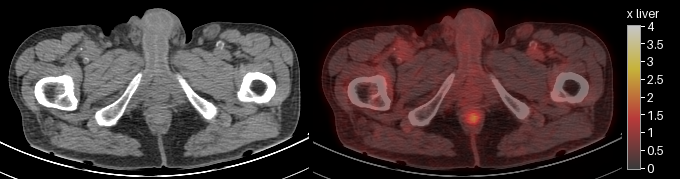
[18F]FDG PET/CT, transverse slice; left: CT; right: fused PET/CT.
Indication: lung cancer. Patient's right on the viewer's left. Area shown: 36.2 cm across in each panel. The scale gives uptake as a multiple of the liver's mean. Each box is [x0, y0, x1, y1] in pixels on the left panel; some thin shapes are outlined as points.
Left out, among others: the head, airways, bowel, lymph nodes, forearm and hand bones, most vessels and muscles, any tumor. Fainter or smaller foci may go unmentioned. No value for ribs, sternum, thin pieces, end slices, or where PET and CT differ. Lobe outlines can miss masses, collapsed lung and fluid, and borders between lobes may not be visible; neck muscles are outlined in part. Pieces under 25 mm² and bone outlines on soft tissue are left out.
The slice passes through the pelvis.
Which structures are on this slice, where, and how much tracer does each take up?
| Structure | Location | Uptake |
|---|---|---|
| left gluteus maximus | [186, 113, 277, 156] | mean uptake 0.4 times the liver's |
| right gluteus maximus | [42, 120, 139, 155] | mean uptake 0.4 times the liver's |
| right iliopsoas | [65, 62, 79, 78] | - |
| left inferior pubic (ischiopubic) ramus and ischium | outline 178,76 194,93 215,108 213,117 204,117 191,103 177,79 | mean uptake 0.3 times the liver's |
| right inferior pubic (ischiopubic) ramus and ischium | outline 138,74 141,74 140,80 114,124 98,124 96,113 116,101 | mean uptake 0.3 times the liver's |
| left femur | [238, 72, 275, 102] | mean uptake 0.3 times the liver's |
| right femur | [34, 75, 76, 109] | mean uptake 0.4 times the liver's |